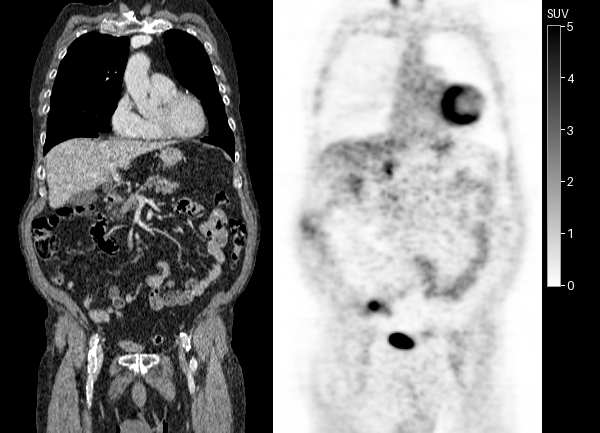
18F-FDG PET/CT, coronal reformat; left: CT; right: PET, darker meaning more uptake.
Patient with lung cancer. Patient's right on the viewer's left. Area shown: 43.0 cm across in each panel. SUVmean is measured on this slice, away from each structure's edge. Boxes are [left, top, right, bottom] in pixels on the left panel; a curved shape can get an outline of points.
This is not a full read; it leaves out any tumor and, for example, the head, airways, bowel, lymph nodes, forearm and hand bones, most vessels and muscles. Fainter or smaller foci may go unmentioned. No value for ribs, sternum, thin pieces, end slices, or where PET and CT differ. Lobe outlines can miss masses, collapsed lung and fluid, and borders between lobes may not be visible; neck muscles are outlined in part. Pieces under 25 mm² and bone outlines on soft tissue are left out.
The plane lies in the middle of the trunk.
On this slice:
- Urinary bladder: [120, 341, 141, 351]; peak above SUV 5, the top of the scale
- Gallbladder: [68, 189, 97, 203]; SUVmean 1.5
- Liver: [46, 139, 171, 207]; SUVmean 1.7 outside the focus
- Left lower lobe: [202, 122, 234, 160]; SUVmean 0.1
- Right lower lobe: [43, 124, 97, 155]; SUVmean 0.3
- Right middle lobe: [47, 96, 117, 132]; SUVmean 0.3
- Left upper lobe: [163, 30, 225, 132]; SUVmean 0.2
- Right upper lobe: [51, 34, 128, 98]; SUVmean 0.3
- Pancreas: outline 148,176 159,176 165,180 175,182 177,186 172,192 165,192 164,194 155,192 153,186 141,190 136,197 134,207 129,209 121,218 115,218 112,215 113,210 118,210 122,201 125,201 129,195 133,195; SUVmean 1.1
- Stomach: [160, 146, 181, 166]; SUVmean 1.5
- Myocardium: [153, 94, 206, 140]; SUVmean 2.8
- Right atrium: [110, 94, 140, 138]; SUVmean 1.4
- Left ventricle: [168, 101, 199, 132]; SUVmean 4.0
- Right ventricle: [135, 116, 162, 141]; SUVmean 1.6
- Aorta: [124, 52, 156, 115]; SUVmean 1.8
- Left external iliac or femoral artery: [180, 334, 189, 351]
- Left femoral artery: [190, 358, 195, 368]
- Right external iliac or femoral artery: [87, 336, 97, 372]; SUVmean 1.1
- Left femoral vein: [178, 343, 185, 366]
- Right external iliac or femoral vein: [97, 345, 102, 366]
- Portal and splenic vein: [137, 195, 145, 201] and [113, 174, 118, 181]
- Junction of the right ventricular outflow tract and the main pulmonary artery: [150, 73, 177, 102]; SUVmean 2.0
- Left iliopsoas: [193, 315, 214, 357]; SUVmean 0.9
- Right iliopsoas: [66, 324, 86, 366]; SUVmean 0.7
- Left pubic bone: [140, 354, 158, 372]; SUVmean 0.6
- Right pubic bone: [118, 354, 137, 370]; SUVmean 0.6
- Sternum: [117, 13, 155, 33]
- Right ribs: [77, 30, 86, 36] and [58, 49, 65, 57] and [50, 69, 55, 78] and [44, 90, 50, 96] and [43, 105, 48, 113] and [40, 133, 44, 145] and [37, 167, 43, 175]
- Left ribs: [187, 30, 195, 35] and [205, 43, 210, 53] and [212, 66, 219, 74] and [219, 84, 223, 91] and [223, 96, 228, 104] and [228, 118, 234, 130] and [235, 152, 238, 162] and [237, 176, 241, 185]
A focus of increased uptake lies in the liver, at [113, 165, 118, 173]; peak above SUV 5, the top of the scale. A focus of increased uptake lies in the lower neck, right of the midline, at [118, 0, 124, 5]; peak SUV 3.8 in this picture.
There is also increased uptake at [95, 302, 106, 310] (peak above SUV 5, the top of the scale), outside the named organs.